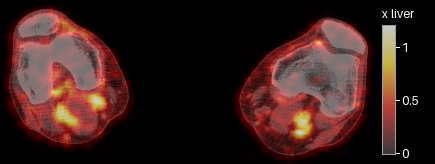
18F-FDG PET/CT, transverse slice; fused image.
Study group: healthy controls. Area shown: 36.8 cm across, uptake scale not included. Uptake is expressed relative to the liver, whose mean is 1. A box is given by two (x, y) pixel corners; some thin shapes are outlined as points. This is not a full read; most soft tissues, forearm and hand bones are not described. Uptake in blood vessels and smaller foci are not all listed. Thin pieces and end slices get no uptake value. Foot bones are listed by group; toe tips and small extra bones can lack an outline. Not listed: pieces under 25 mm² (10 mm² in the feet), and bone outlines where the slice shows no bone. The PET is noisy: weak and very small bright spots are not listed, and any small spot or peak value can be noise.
Knee region.
On this slice:
Left femur: (272, 42)-(358, 117); about 0.1 x liver
Right femur: (17, 31)-(102, 103); about 0.1 x liver
Left kneecap: (322, 21)-(364, 53); about 0.1 x liver
Right kneecap: (18, 13)-(58, 36); about 0.1 x liver
A focus of increased uptake lies in the left knee region, at (295, 115)-(308, 137); peak above the display maximum of 1.2 x liver. A blood vessel, other physiologic uptake, inflammation or a lesion can look like this.